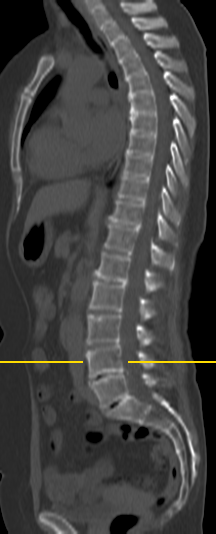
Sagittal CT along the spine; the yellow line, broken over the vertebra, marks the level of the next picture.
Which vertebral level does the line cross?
The line runs through the body of L4.
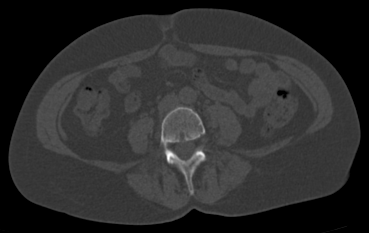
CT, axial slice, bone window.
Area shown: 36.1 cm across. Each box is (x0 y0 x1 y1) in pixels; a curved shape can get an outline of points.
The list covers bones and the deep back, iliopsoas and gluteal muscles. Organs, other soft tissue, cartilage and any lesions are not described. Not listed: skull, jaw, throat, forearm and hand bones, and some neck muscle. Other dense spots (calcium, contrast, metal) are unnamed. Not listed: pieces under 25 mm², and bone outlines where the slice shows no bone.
On this slice:
L4 vertebra: (161 108 205 193)
Left deep back muscles: (197 156 248 201)
Right deep back muscles: (129 165 183 205)
Left psoas: (209 105 239 141)
Right psoas: (130 116 152 152)